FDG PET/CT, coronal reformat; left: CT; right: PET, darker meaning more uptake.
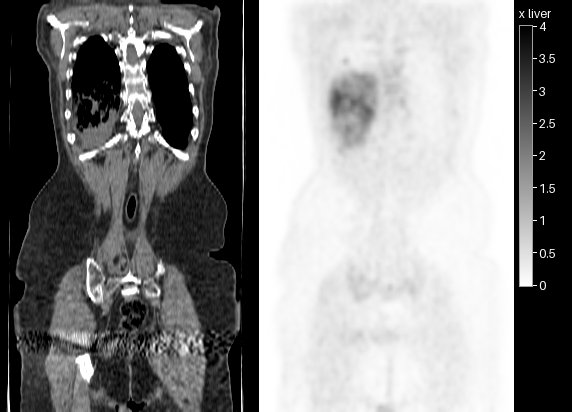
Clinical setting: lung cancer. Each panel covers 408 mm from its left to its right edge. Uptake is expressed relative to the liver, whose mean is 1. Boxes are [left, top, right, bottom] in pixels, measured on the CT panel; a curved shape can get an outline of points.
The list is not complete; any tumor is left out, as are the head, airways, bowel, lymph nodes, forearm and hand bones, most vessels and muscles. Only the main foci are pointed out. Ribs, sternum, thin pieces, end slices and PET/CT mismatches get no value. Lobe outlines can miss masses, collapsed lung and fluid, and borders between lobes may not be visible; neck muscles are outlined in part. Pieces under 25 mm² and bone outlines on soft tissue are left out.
The plane lies in the back part of the trunk.
Lower lobe of the left lung [148, 44, 191, 149]: about 0.2 x liver. Lower lobe of the right lung [73, 47, 118, 74]: about 0.3 x liver. Upper lobe of the right lung: [78, 37, 105, 55]. Left paraspinal muscles, [141, 140, 181, 205] and [133, 237, 154, 277] and [135, 12, 152, 36], about 0.4 x liver. Right paraspinal muscles [85, 140, 131, 277] and [110, 12, 127, 36]: about 0.4 x liver. Left gluteus maximus [148, 268, 203, 408]: about 0.3 x liver. Right gluteus maximus [47, 265, 93, 411]: about 0.4 x liver. The left iliac bone is at [156, 262, 164, 274]. Right iliac bone, [86, 259, 103, 302], about 0.7 x liver. The right ischium is at [75, 353, 93, 380], about 0.4 x liver. The sacrum is at [100, 272, 140, 299] and [144, 278, 159, 296], about 0.7 x liver. The left scapula is at outline 198,22 201,22 200,27 192,34 188,44 190,52 192,53 191,58 184,34 175,33 174,30 170,30 166,25 170,25 171,28 181,28 182,31 190,31. Right scapula at outline 48,16 54,16 56,21 61,22 62,25 66,25 67,22 74,22 75,19 77,22 85,22 85,27 82,24 70,24 66,28 63,34 63,55 62,34 48,21. Vertebrae (parts of 10 levels) [129, 6, 132, 11] and [130, 16, 132, 24] and [127, 28, 135, 36] and [111, 31, 152, 46] and [136, 44, 143, 55] and [122, 47, 127, 65] and [124, 66, 143, 80] and [125, 81, 146, 96] and [128, 97, 135, 111] and [137, 97, 148, 108] and [139, 112, 148, 136] and [126, 115, 136, 136] and [121, 134, 126, 143] and [149, 137, 154, 143] and [136, 144, 139, 155]: about 0.8 x liver. Right ribs: [103, 34, 110, 40] and [73, 37, 84, 46] and [115, 50, 120, 55] and [69, 53, 74, 61] and [119, 62, 122, 71] and [67, 69, 71, 80] and [66, 91, 70, 99] and [121, 94, 126, 102] and [65, 109, 69, 118] and [121, 112, 126, 121] and [67, 134, 74, 143] and [107, 134, 120, 146] and [79, 153, 93, 161]. The left ribs are at [155, 31, 170, 40] and [145, 47, 151, 52] and [177, 47, 185, 55] and [142, 59, 145, 71] and [185, 62, 190, 74] and [189, 84, 193, 96] and [148, 94, 149, 102] and [193, 106, 198, 118] and [149, 106, 154, 121] and [192, 128, 198, 139] and [155, 131, 165, 146] and [174, 150, 187, 161].
Increased uptake in the chest, right of the midline covers [70, 75, 116, 133] (up to 2.8 x liver).